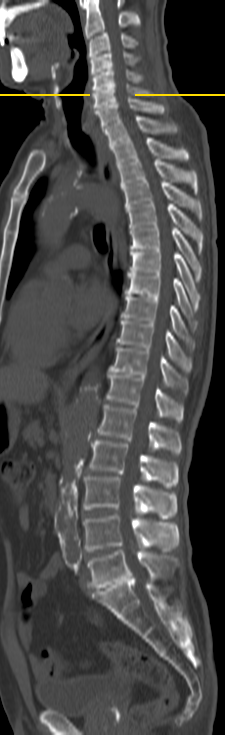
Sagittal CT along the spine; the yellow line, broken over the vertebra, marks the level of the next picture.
The line crosses the C6 vertebral body.
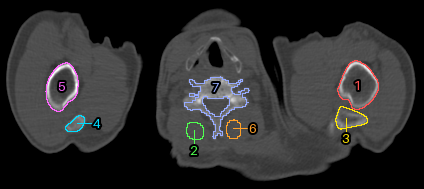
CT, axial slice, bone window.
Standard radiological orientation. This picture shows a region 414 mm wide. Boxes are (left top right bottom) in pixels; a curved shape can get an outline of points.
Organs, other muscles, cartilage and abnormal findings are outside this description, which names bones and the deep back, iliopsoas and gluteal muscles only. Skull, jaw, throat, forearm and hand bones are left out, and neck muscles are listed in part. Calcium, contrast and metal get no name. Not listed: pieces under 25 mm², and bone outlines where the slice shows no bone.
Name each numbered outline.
1: left humerus
2: right deep back muscles (part)
3: left scapula
4: right scapula
5: right humerus
6: left deep back muscles (part)
7: C6 vertebra
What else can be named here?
Part of C7: (184 96 194 101)
Left clavicle: (329 120 335 132)